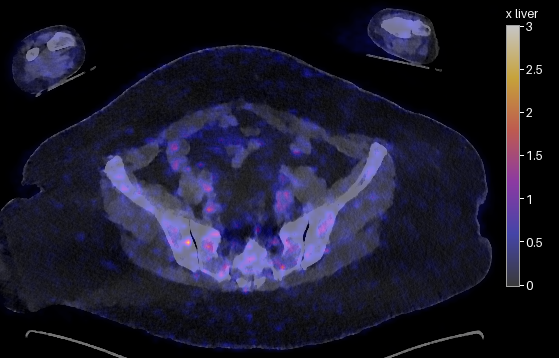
FDG PET/CT, axial view; PET fused with CT.
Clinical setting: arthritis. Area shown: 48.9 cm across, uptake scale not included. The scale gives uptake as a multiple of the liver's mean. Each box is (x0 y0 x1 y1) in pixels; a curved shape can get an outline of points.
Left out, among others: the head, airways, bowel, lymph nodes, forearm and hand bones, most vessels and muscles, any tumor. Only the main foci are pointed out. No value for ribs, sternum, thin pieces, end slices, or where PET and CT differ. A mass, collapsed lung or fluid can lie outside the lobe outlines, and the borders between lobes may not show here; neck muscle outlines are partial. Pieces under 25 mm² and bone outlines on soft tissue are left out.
Pelvis.
[{"structure": "left iliac artery", "location": "(283 167 290 176)"}, {"structure": "right iliac artery", "location": "(196 169 205 177)"}, {"structure": "left iliac vein", "location": "(280 188 294 204)"}, {"structure": "right iliac vein", "location": "(208 183 213 195)"}, {"structure": "left gluteus maximus", "location": "outline 371,227 377,227 379,235 370,250 317,278 301,279 329,254", "uptake": "mean uptake 0.2 times the liver's"}, {"structure": "right gluteus maximus", "location": "outline 120,236 130,237 167,264 199,274 207,283 192,286 140,263 120,246", "uptake": "mean uptake 0.2 times the liver's"}, {"structure": "left gluteus medius", "location": "(331 167 393 244)", "uptake": "mean uptake 0.2 times the liver's"}, {"structure": "right gluteus medius", "location": "(103 188 168 252)", "uptake": "mean uptake 0.2 times the liver's"}, {"structure": "left iliopsoas", "location": "(289 157 365 206)", "uptake": "mean uptake 0.2 times the liver's"}, {"structure": "right iliopsoas", "location": "(134 174 210 213)", "uptake": "mean uptake 0.2 times the liver's"}, {"structure": "left ilium", "location": "outline 373,143 380,143 386,149 374,177 338,210 323,254 304,269 301,264 305,254 308,213 332,204 351,188 367,165", "uptake": "mean uptake 0.5 times the liver's"}, {"structure": "right ilium", "location": "outline 113,156 122,158 126,177 135,191 150,204 161,212 188,219 197,259 194,271 175,260 163,227 155,216 130,200 110,181 104,167", "uptake": "mean uptake 0.5 times the liver's"}, {"structure": "sacrum", "location": "(190 218 306 287)", "uptake": "mean uptake 0.6 times the liver's"}]